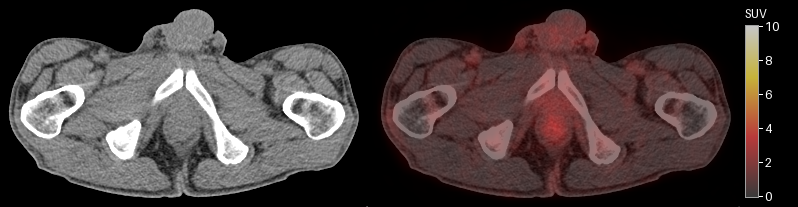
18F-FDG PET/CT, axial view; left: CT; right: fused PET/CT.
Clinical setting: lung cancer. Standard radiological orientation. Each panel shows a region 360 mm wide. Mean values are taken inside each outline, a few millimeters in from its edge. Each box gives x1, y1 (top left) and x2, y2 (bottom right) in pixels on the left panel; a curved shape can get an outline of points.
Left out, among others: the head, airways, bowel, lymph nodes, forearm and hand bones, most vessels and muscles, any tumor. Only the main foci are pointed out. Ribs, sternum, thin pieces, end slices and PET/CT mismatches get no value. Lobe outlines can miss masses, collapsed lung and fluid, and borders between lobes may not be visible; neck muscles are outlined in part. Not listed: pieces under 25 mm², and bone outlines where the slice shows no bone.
Pelvic level.
Left gluteus maximus x1=197 y1=141 x2=335 y2=186: SUVmean 0.6. Right gluteus maximus x1=37 y1=138 x2=164 y2=188: SUVmean 0.6. The left iliopsoas is at x1=277 y1=73 x2=301 y2=89, SUVmean 0.8. Right iliopsoas x1=60 y1=58 x2=92 y2=79: SUVmean 0.8. Left ischium and pubic bone outline 190,69 210,96 222,125 247,147 246,156 239,162 225,163 217,157 216,138 207,113 187,88: SUVmean 1.2. Right ischium x1=107 y1=120 x2=141 y2=159: SUVmean 1.2. Right pubic bone, x1=153 y1=69 x2=182 y2=105, SUVmean 1.6. Left femur x1=283 y1=91 x2=344 y2=139: SUVmean 0.6. The right femur is at x1=21 y1=85 x2=84 y2=138, SUVmean 0.7.